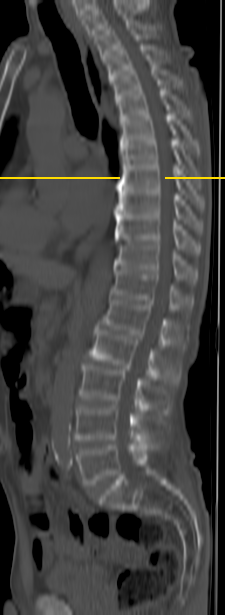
Sagittal CT along the spine; the yellow line, broken over the vertebra, marks the level of the next picture.
Level: T8.
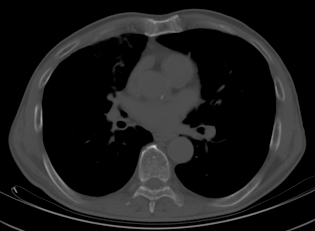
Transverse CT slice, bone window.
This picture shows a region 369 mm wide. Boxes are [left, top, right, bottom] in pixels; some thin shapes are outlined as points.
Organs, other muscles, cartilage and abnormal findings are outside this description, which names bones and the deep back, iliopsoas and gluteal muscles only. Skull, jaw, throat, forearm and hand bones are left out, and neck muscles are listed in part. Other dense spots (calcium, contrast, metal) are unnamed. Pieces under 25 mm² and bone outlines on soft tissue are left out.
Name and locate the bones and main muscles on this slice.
| Structure | Location |
|---|---|
| part of T7 | [150, 200, 154, 211] |
| T8 vertebra | [139, 146, 169, 181] and [134, 187, 182, 205] |
| left 5th rib | [253, 42, 271, 61] |
| left 6th rib | [275, 80, 284, 100] |
| left 7th rib | [270, 122, 280, 150] |
| left 8th rib | outline 254,179 256,183 258,182 256,186 239,201 226,206 211,205 216,200 241,190 |
| right 5th rib | [57, 43, 74, 56] |
| right 6th rib | [39, 69, 50, 87] |
| right 7th rib | [35, 106, 41, 132] |
| right 8th rib | outline 46,158 58,177 79,202 68,197 54,183 45,167 44,159 |
| sternum | [147, 18, 179, 35] |
| left deep back muscles | [156, 200, 195, 216] |
| right deep back muscles | [113, 198, 147, 214] |